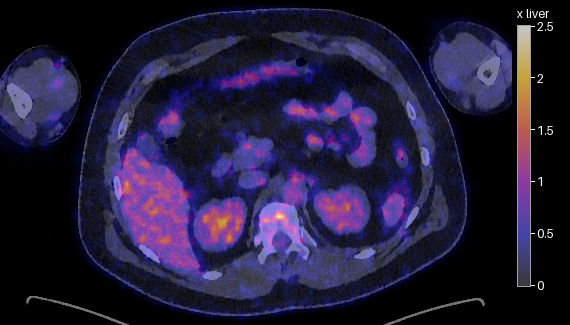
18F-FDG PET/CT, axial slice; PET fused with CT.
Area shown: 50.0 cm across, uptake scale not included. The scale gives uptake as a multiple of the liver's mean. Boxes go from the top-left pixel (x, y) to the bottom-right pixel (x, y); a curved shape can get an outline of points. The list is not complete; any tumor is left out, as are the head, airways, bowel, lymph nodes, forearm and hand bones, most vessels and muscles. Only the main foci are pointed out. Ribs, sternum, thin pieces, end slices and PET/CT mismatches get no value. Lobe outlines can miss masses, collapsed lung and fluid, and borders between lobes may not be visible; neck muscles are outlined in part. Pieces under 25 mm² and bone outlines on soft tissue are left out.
Abdomen.
Outlined structures:
Left adrenal gland: (308, 178) to (315, 185)
Gallbladder: (138, 133) to (152, 141)
Left kidney: (315, 186) to (370, 232); mean uptake 0.9 times the liver's
Right kidney: (193, 198) to (246, 252); mean uptake 1.1 times the liver's
Liver: (121, 138) to (197, 272); mean uptake on this slice 1.0 times the whole liver's mean
Pancreas: (232, 136) to (268, 169); mean uptake 0.6 times the liver's
Spleen: (382, 195) to (404, 225); mean uptake 0.7 times the liver's
Aorta: (279, 178) to (303, 200); mean uptake 0.8 times the liver's
Inferior vena cava: (238, 170) to (264, 188); mean uptake 0.5 times the liver's
Left deep back muscles: (291, 251) to (359, 286); mean uptake 0.2 times the liver's
Right deep back muscles: (214, 258) to (279, 295); mean uptake 0.2 times the liver's
Left humerus: (477, 55) to (499, 85); mean uptake 0.2 times the liver's
Right humerus: (7, 83) to (31, 117); mean uptake 0.2 times the liver's
Vertebra: (258, 203) to (309, 263); mean uptake 0.9 times the liver's
Right ribs: (118, 113) to (128, 136) and (114, 176) to (120, 198) and (254, 237) to (260, 245) and (140, 245) to (159, 261) and (203, 271) to (221, 278)
Left ribs: (406, 102) to (414, 118) and (421, 147) to (428, 164) and (406, 207) to (417, 227) and (301, 230) to (315, 245) and (355, 248) to (374, 258)